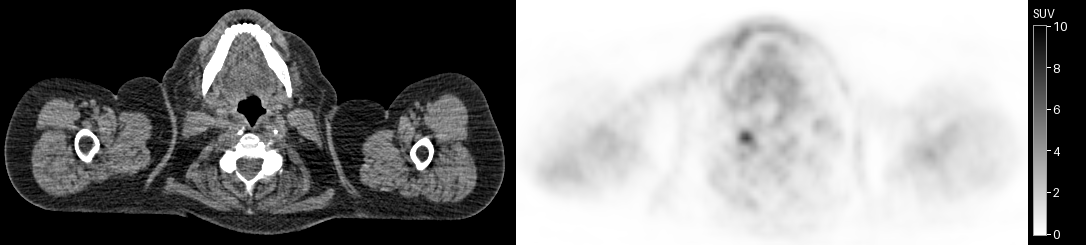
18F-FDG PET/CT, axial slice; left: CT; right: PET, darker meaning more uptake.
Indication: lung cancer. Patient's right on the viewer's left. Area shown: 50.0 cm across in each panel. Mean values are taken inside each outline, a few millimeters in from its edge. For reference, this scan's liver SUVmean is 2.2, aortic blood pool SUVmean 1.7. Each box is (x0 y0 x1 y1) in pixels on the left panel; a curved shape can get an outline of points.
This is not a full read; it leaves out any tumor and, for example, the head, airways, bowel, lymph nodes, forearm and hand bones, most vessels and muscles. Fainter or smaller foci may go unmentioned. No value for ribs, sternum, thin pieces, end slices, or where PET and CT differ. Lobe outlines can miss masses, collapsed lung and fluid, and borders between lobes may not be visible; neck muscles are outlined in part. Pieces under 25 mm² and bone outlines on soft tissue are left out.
Level of the middle cervical spine.
Outlined structures:
- Left humerus: (410 137 433 170); SUVmean about 2.4
- Right humerus: (75 129 99 162); SUVmean about 2.2
- Cervical vertebrae (parts of three levels): (240 134 259 143) and (220 143 279 171) and (237 164 274 193)
A focus of increased uptake lies at the level of the middle of the neck, right of the midline, next to the spine, at (221 128 241 151); peak SUV 7.5 in this picture. There is a focus of increased uptake at the level of the middle of the neck, over 4 cm in front of the spine (peak SUV 4.4 in this picture), at (215 27 237 49). Increased uptake at the level of the middle of the neck, over 4 cm in front of the spine, near the midline covers (222 45 282 122) (peak SUV 4.4 in this picture). A focus of increased uptake lies at the level of the middle of the neck, over 4 cm in front of the spine, near the midline, at (242 26 268 31); peak SUV 3.4 in this picture. Focal uptake at the level of the middle of the neck, right of the midline, in front of the spine, at (215 100 220 105): peak SUV 3.1 in this picture.